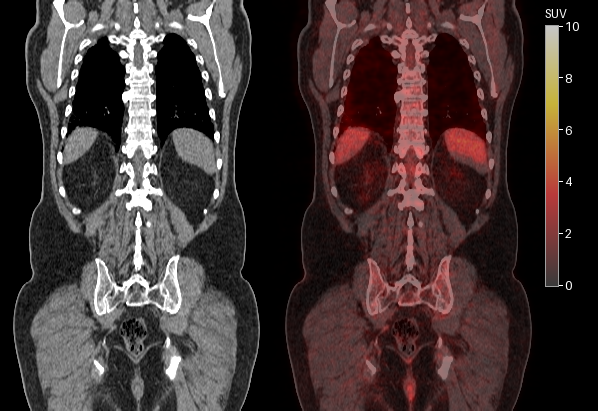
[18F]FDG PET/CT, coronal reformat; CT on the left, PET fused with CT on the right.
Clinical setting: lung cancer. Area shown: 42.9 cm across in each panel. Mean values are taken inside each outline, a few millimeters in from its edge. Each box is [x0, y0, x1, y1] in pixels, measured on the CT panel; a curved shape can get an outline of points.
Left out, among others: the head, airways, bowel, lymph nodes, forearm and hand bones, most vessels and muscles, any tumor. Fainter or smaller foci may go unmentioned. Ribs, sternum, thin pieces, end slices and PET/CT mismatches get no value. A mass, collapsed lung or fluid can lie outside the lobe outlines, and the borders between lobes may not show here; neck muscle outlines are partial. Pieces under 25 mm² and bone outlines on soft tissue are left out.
The plane lies in the back part of the trunk.
Anatomy and uptake:
Liver: [63, 128, 97, 162]; SUVmean about 3.0
Left lower lobe: [155, 34, 213, 144]; SUVmean about 0.9, well below the liver
Right lower lobe: [68, 64, 124, 147]; SUVmean about 1.1, well below the liver
Right upper lobe: [78, 38, 119, 78]; SUVmean about 1.2, well below the liver
Spleen: [172, 129, 215, 174]; SUVmean about 3.0, similar to the liver
Left deep back muscles: [143, 201, 176, 269] and [139, 0, 158, 33]; SUVmean about 1.0
Right deep back muscles: [99, 205, 133, 279] and [113, 0, 133, 33]; SUVmean about 1.0
Left gluteus maximus: [190, 295, 234, 410]; SUVmean about 0.8
Right gluteus maximus: [34, 285, 92, 410]; SUVmean about 0.8
Left gluteus medius: [178, 257, 204, 303]; SUVmean about 0.8
Right gluteus medius: [79, 261, 96, 294]; SUVmean about 0.8
Left ilium: [162, 255, 180, 312]; SUVmean about 1.8
Left ischium: [165, 355, 180, 378]; SUVmean about 1.0
Left hip bone: [165, 338, 169, 346]
Right ilium: [94, 257, 112, 314]; SUVmean about 1.8
Right ischium: [94, 360, 103, 374]
Sacrum: [106, 274, 166, 311]; SUVmean about 1.4
Left scapula: outline 211,4 208,27 219,66 223,97 219,95 219,69 215,61 209,32 204,23 196,22 189,18 189,15 202,15; SUVmean about 1.2
Right scapula: outline 54,0 63,0 62,14 68,23 81,23 70,27 64,36 59,75 60,82 58,85 60,49 65,26 54,7; SUVmean about 0.9
Vertebrae (parts of 17 levels): [134, 4, 136, 12] and [134, 17, 139, 27] and [115, 23, 119, 29] and [154, 23, 158, 29] and [129, 28, 146, 38] and [120, 36, 135, 48] and [140, 36, 153, 48] and [127, 49, 133, 67] and [143, 49, 149, 67] and [128, 68, 150, 82] and [126, 84, 152, 97] and [128, 99, 152, 113] and [127, 114, 150, 127] and [126, 128, 152, 144] and [126, 145, 138, 157] and [140, 145, 152, 159] and [144, 161, 150, 175] and [126, 163, 133, 177] and outline 146,178 151,188 159,188 160,190 160,194 146,193 146,207 139,204 131,205 132,195 130,192 116,194 117,190 122,190 127,185 128,180 131,180 132,190 143,190 and [148, 199, 150, 209] and [125, 203, 129, 209] and [136, 212, 140, 226] and [148, 221, 150, 226] and [136, 229, 140, 247] and [134, 246, 141, 262] and [134, 261, 139, 269]; SUVmean about 2.2
Right ribs: [92, 24, 103, 31] and [109, 36, 118, 44] and [79, 39, 88, 50] and [120, 51, 127, 57] and [74, 54, 80, 65] and [125, 64, 128, 72] and [71, 69, 76, 80] and [69, 86, 73, 97] and [65, 105, 70, 115] and [61, 128, 65, 138] and [122, 146, 125, 153] and [57, 152, 60, 162] and [120, 163, 125, 172] and [59, 186, 63, 196] and [71, 208, 79, 213]
Left ribs: [169, 23, 180, 27] and [155, 34, 163, 40] and [188, 39, 196, 48] and [150, 51, 155, 57] and [197, 56, 202, 65] and [149, 64, 152, 70] and [202, 71, 207, 82] and [205, 88, 211, 100] and [210, 109, 214, 119] and [214, 131, 218, 144] and [153, 146, 155, 151] and [217, 160, 221, 168] and [151, 165, 156, 174] and [214, 190, 218, 198]